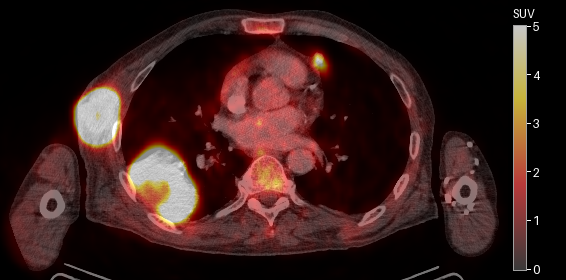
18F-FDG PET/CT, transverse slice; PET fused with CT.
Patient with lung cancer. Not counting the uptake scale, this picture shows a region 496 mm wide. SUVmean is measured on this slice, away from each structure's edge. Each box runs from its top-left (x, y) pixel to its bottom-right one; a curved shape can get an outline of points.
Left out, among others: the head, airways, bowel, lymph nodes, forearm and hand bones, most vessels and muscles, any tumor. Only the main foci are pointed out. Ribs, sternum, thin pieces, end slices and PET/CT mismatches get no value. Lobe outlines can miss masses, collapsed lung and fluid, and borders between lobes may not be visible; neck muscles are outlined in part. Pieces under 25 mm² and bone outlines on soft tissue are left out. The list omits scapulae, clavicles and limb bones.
Chest.
On this slice:
Left lower lobe: (296, 137) to (409, 213); SUVmean 0.3
Right lower lobe: (157, 132) to (250, 219) and (125, 148) to (155, 164); SUVmean 0.6
Right middle lobe: (122, 41) to (269, 157); SUVmean 0.5
Left upper lobe: (282, 35) to (409, 142); SUVmean 0.3
Right upper lobe: (156, 35) to (270, 68); SUVmean 0.1
Left atrium: (236, 106) to (301, 147); SUVmean 1.3
Right atrium: (219, 68) to (247, 110); SUVmean 1.3
Right ventricle: (257, 51) to (307, 84); SUVmean 1.0
Aorta: (253, 78) to (287, 105) and (287, 148) to (313, 174); SUVmean 1.2
Left deep back muscles: (277, 211) to (319, 238); SUVmean 0.6
Right deep back muscles: (220, 214) to (266, 239); SUVmean 0.6
Sternum: (243, 18) to (283, 33)
Vertebrae (parts of two levels): (242, 155) to (289, 193) and (276, 197) to (286, 204) and (250, 198) to (259, 205) and outline (285, 202) (289, 204) (275, 215) (272, 224) (261, 213) (248, 207) (248, 203) (250, 203) (254, 206) (261, 206) (263, 209) (270, 209); SUVmean 2.3
Right ribs: (131, 61) to (153, 90) and (113, 122) to (121, 150) and (119, 171) to (135, 201) and (217, 185) to (248, 218) and (148, 214) to (181, 233)
Left ribs: (390, 74) to (410, 107) and (410, 132) to (418, 157) and (394, 174) to (407, 197) and (288, 184) to (302, 204) and (359, 206) to (384, 225)
An area of increased uptake lies in the chest, right of the midline, next to a right rib, covering (73, 86) to (120, 147); peak above SUV 5, the top of the scale. An area of increased uptake lies in the chest, right of the midline, next to the right lower lobe and the right middle lobe, covering (128, 144) to (198, 225); peak above SUV 5, the top of the scale. A focus of increased uptake lies in the left lung field, in or next to the left upper lobe, at (312, 54) to (326, 70); peak above SUV 5, the top of the scale.